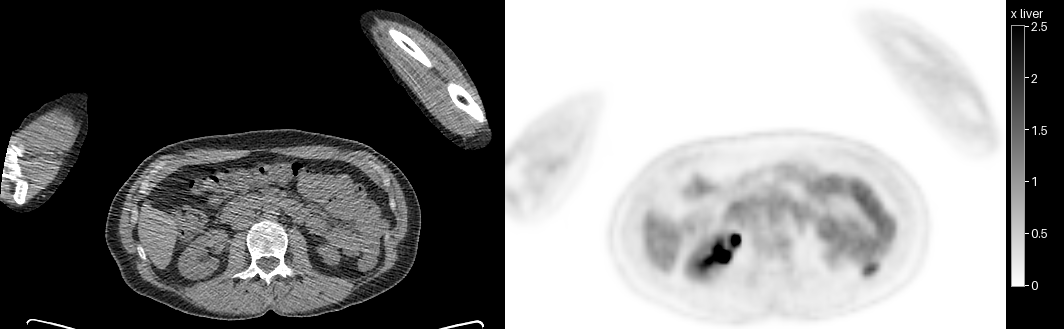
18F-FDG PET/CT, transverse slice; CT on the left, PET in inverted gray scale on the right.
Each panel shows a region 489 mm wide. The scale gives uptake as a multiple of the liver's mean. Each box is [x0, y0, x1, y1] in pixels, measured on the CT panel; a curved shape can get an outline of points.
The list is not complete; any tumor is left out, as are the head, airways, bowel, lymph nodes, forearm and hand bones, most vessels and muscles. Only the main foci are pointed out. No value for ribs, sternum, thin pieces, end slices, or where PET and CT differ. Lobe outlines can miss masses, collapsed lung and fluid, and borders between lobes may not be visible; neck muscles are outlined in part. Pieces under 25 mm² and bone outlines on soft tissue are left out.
Abdomen.
On this slice:
- Left kidney: [316, 244, 341, 267]
- Right kidney: [178, 230, 226, 279]; mean uptake 1.4 times the liver's
- Liver: [138, 199, 178, 269]; mean uptake on this slice 0.9 times the whole liver's mean
- Aorta: [262, 205, 280, 220]
- Inferior vena cava: [232, 211, 252, 229]
- Left deep back muscles: [275, 275, 345, 310]; mean uptake 0.2 times the liver's
- Right deep back muscles: [191, 282, 265, 311]; mean uptake 0.2 times the liver's
- Left psoas: [289, 231, 308, 265]; mean uptake 0.2 times the liver's
- Right psoas: [229, 235, 243, 268]; mean uptake 0.2 times the liver's away from the focus
- Right humerus: [3, 149, 27, 203]; mean uptake 0.2 times the liver's
- Vertebra: [234, 222, 291, 277]; mean uptake 0.7 times the liver's
- Right rib: [138, 248, 143, 257]
On PET there is increased uptake at [195, 242, 225, 267], in or next to the right kidney (peak above 2.5 times the liver's mean, the top of the scale).
A focus of increased uptake lies over the right psoas, at [225, 234, 235, 246]; peak above 2.5 times the liver's mean, the top of the scale.